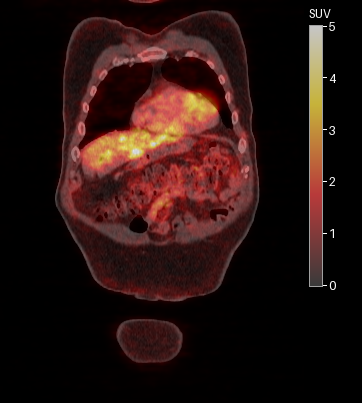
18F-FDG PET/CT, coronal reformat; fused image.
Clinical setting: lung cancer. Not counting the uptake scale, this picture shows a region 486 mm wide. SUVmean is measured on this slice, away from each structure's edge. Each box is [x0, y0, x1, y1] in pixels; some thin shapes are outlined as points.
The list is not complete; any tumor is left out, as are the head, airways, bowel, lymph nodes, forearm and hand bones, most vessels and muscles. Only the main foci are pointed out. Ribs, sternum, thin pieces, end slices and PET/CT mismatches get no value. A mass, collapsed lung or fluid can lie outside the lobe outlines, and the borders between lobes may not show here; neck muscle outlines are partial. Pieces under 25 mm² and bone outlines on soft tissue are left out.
The plane lies in the front part of the trunk.
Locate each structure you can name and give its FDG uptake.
Outlined structures:
Liver: [82, 133, 168, 177]; mean SUV 2.7
Middle lobe of the right lung: [80, 96, 139, 147]; mean SUV 0.3, well below the liver
Upper lobe of the left lung: outline 183,58 200,60 214,73 224,92 224,102 230,114 231,126 226,126 223,123 220,112 207,96 199,91 185,87 177,81 164,78 161,70 164,62 166,60 179,62; mean SUV 0.5, well below the liver
Upper lobe of the right lung: [93, 64, 150, 100]; mean SUV 0.4, well below the liver
Stomach with its contents: [129, 137, 193, 168]; mean SUV 1.4; in or next to it: peak above the display maximum of SUV 5
Heart muscle: [187, 99, 219, 130]; mean SUV 2.4, similar to the liver
Right atrium: [131, 109, 144, 125]; mean SUV 1.6, below the liver
Left ventricle: [199, 107, 214, 125]; mean SUV 2.0, below the liver
Right ventricle: [145, 86, 201, 134]; mean SUV 2.0, below the liver
Sternum: [139, 47, 165, 61]
Right ribs: [114, 58, 118, 65] and [100, 71, 106, 78] and [91, 86, 95, 95] and [84, 103, 88, 111] and [78, 122, 84, 134] and [71, 148, 78, 160]
Left ribs: [186, 52, 196, 55] and [206, 62, 213, 68] and [218, 75, 224, 83] and [225, 92, 229, 102] and [231, 112, 236, 125] and [239, 139, 245, 153]